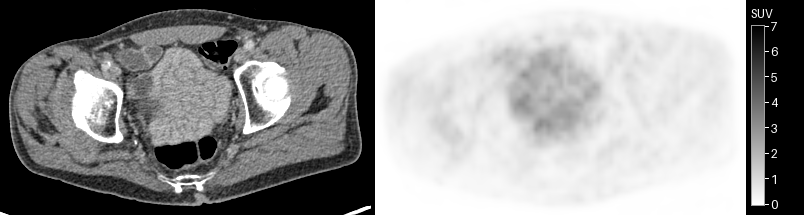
18F-FDG PET/CT, axial slice; left: CT; right: PET, darker meaning more uptake.
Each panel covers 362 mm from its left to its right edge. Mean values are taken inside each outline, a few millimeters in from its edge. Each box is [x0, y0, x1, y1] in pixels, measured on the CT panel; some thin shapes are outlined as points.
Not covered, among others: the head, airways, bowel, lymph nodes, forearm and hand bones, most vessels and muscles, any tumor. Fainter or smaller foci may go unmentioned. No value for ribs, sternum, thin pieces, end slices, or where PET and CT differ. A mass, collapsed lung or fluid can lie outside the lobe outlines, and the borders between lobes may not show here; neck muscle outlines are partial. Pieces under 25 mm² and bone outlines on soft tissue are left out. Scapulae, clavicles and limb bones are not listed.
The slice passes through the pelvis.
Left iliac artery at [245, 40, 255, 50]. Right iliac artery: [102, 60, 110, 68]. Left iliac vein: [234, 46, 247, 62]. Right iliac vein at [110, 65, 121, 76]. The left gluteus maximus is at [220, 119, 342, 182], SUVmean about 0.5. The right gluteus maximus is at outline 33,145 52,146 80,165 133,163 156,177 161,185 153,188 132,179 42,164 31,153, SUVmean about 0.4. Left gluteus medius, [308, 54, 344, 122], SUVmean about 0.6. Right gluteus medius, [16, 74, 52, 141], SUVmean about 0.7. The left gluteus minimus is at [288, 54, 319, 118], SUVmean about 0.6. Right gluteus minimus outline 46,76 50,77 48,96 67,112 84,132 84,138 57,130 43,113 39,105 40,86: SUVmean about 1.0. The left iliopsoas is at [254, 31, 293, 59], SUVmean about 0.7. Right iliopsoas, outline 75,51 87,54 100,69 109,72 110,78 99,78 71,61 68,58, SUVmean about 0.5. Left hip bone [234, 59, 289, 133]: SUVmean about 0.6. Right hip bone, [72, 70, 122, 143], SUVmean about 0.6. The sacrum is at [160, 173, 214, 192].